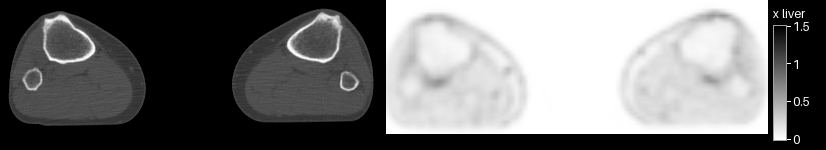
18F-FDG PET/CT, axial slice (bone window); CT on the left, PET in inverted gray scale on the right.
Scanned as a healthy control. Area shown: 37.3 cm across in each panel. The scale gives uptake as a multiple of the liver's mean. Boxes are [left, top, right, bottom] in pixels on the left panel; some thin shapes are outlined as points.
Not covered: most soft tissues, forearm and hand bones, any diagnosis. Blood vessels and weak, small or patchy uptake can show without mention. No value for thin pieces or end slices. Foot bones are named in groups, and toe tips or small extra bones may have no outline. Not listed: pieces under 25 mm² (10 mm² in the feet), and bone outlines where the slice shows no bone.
The slice passes through the lower legs.
[{"structure": "left fibula", "location": "[339, 71, 359, 91]", "uptake": "about 0.2 x liver"}, {"structure": "right fibula", "location": "[22, 67, 42, 90]", "uptake": "about 0.3 x liver"}, {"structure": "left tibia", "location": "[286, 12, 343, 63]", "uptake": "about 0.1 x liver"}, {"structure": "right tibia", "location": "[42, 14, 95, 64]", "uptake": "about 0.1 x liver"}]